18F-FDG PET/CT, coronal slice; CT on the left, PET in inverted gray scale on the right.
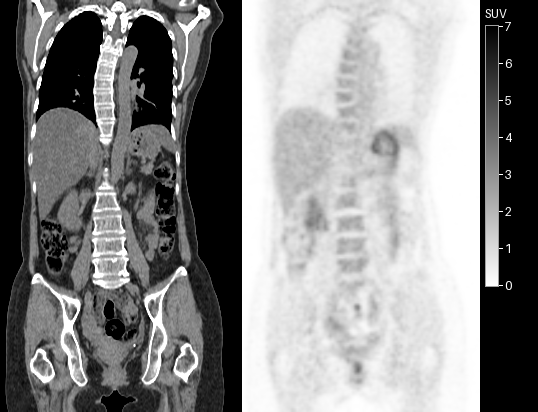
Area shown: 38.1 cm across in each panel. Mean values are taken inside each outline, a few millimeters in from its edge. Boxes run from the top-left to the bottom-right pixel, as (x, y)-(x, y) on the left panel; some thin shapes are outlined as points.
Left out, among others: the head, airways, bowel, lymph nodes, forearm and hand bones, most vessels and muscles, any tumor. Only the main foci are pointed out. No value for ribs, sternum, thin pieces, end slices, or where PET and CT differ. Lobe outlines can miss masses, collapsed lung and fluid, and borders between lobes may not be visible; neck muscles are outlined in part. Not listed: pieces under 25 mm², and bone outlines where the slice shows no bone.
The plane lies in the middle of the trunk.
Outlined structures:
Left adrenal gland: (126, 154)-(130, 169)
Right adrenal gland: (85, 169)-(93, 175)
Left kidney: (127, 169)-(131, 173)
Right kidney: (57, 189)-(81, 229); SUVmean 2.7, above the liver
Liver: (34, 109)-(95, 218) and (142, 125)-(166, 139); SUVmean 1.8
Left lower lobe: (131, 60)-(171, 132) and (132, 73)-(135, 78); SUVmean 0.6, well below the liver
Right lower lobe: (35, 56)-(97, 119); SUVmean 0.5, well below the liver
Left upper lobe: (127, 17)-(172, 80); SUVmean 0.4, well below the liver
Right upper lobe: (46, 11)-(102, 63); SUVmean 0.4, well below the liver
Pancreas: (142, 161)-(153, 173)
Stomach: (129, 129)-(159, 158); SUVmean 3.0, above the liver
Aorta: (111, 47)-(137, 181); SUVmean 1.5, below the liver
Left iliac vein: (126, 283)-(138, 291)
Inferior vena cava: (89, 146)-(95, 169)
Portal and splenic vein: (141, 159)-(144, 162)
Left deep back muscles: (123, 0)-(134, 6)
Right deep back muscles: (99, 0)-(113, 6)
Left gluteus maximus: (180, 390)-(192, 411) and (197, 324)-(199, 336); SUVmean 0.6
Left gluteus medius: (165, 275)-(197, 342); SUVmean 0.7
Right gluteus medius: (26, 285)-(55, 351); SUVmean 0.7
Left gluteus minimus: (165, 324)-(172, 334)
Right gluteus minimus: (58, 315)-(61, 325)
Left psoas: (124, 213)-(147, 280); SUVmean 0.8
Left iliacus: (152, 279)-(165, 289)
Right psoas: (71, 223)-(90, 286); SUVmean 0.8
Right iliopsoas: (54, 285)-(73, 295)
Left ilium, acetabulum and ischium: outline (180, 266) (185, 268) (186, 274) (180, 276) (169, 285) (161, 302) (161, 321) (167, 342) (160, 354) (158, 372) (151, 383) (144, 385) (142, 376) (147, 366) (153, 330) (153, 322) (146, 310) (145, 300) (150, 294) (155, 294) (165, 287); SUVmean 1.0
Right hip bone: outline (35, 273) (38, 273) (57, 292) (78, 302) (78, 312) (72, 322) (71, 329) (80, 354) (81, 370) (86, 378) (84, 385) (81, 387) (72, 379) (68, 368) (67, 354) (60, 345) (60, 335) (63, 329) (62, 305) (48, 287) (42, 284) (31, 284); SUVmean 1.0
Sacrum: (95, 279)-(127, 287); SUVmean 1.8
Left clavicle: (180, 0)-(192, 5)
Left femur: (173, 343)-(197, 381); SUVmean 0.5
Right femur: (30, 350)-(53, 383); SUVmean 0.5
Left scapula: outline (200, 4) (201, 6) (208, 9) (208, 14) (206, 18) (200, 18) (196, 22) (194, 27) (192, 27) (188, 32) (186, 55) (183, 66) (183, 78) (180, 87) (178, 87) (179, 82) (181, 81) (181, 69) (186, 51) (186, 37) (179, 24) (187, 24) (192, 19) (194, 19) (198, 14) (198, 6); SUVmean 0.8
Right scapula: outline (31, 0) (39, 0) (42, 8) (45, 11) (50, 11) (51, 13) (44, 22) (37, 37) (35, 52) (36, 70) (34, 70) (33, 68) (33, 60) (35, 41) (40, 29) (41, 17) (38, 12) (37, 6); SUVmean 0.8
Vertebrae (parts of 16 levels): (109, 2)-(125, 12) and (100, 6)-(114, 20) and (121, 9)-(134, 21) and (107, 21)-(113, 31) and (121, 22)-(125, 33) and (102, 36)-(122, 51) and (98, 49)-(118, 65) and (95, 62)-(113, 78) and (93, 77)-(111, 91) and (93, 92)-(113, 106) and (95, 107)-(113, 121) and (98, 122)-(113, 136) and (101, 139)-(108, 143) and (99, 184)-(108, 188) and (93, 193)-(119, 211) and (92, 215)-(123, 233) and (92, 238)-(125, 256) and (93, 257)-(127, 276); SUVmean 2.0
Right ribs: (70, 6)-(98, 16) and (101, 19)-(105, 25) and (56, 22)-(63, 31) and (103, 32)-(105, 36) and (46, 37)-(53, 50) and (40, 58)-(45, 68) and (37, 77)-(40, 89) and (34, 97)-(37, 111) and (31, 124)-(34, 138) and (28, 152)-(31, 164) and (33, 182)-(34, 192)
Left ribs: (136, 9)-(163, 21) and (127, 22)-(130, 27) and (167, 30)-(173, 40) and (123, 36)-(125, 44) and (172, 49)-(175, 59) and (173, 67)-(175, 76) and (172, 86)-(175, 96) and (171, 103)-(175, 115) and (171, 124)-(174, 139) and (176, 150)-(178, 162) and (176, 184)-(177, 192)